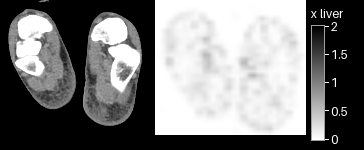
[18F]FDG PET/CT, axial view; left: CT; right: PET, darker meaning more uptake.
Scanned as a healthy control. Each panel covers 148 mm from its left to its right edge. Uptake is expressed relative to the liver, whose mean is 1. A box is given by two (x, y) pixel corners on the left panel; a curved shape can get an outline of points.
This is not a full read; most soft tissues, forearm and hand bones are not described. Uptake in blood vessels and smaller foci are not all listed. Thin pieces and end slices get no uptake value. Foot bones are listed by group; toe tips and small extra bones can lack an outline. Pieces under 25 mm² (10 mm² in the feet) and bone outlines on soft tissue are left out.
Ankle or foot level.
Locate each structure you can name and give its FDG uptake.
Anatomy and uptake:
Left tarsal bones: (92, 17)-(139, 93); mean uptake 0.1 times the liver's
Right tarsal bones: (16, 14)-(51, 76); mean uptake 0.1 times the liver's